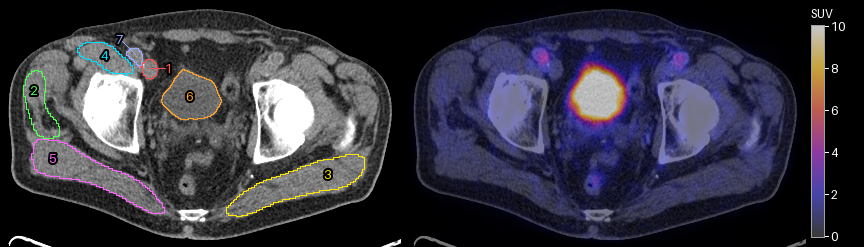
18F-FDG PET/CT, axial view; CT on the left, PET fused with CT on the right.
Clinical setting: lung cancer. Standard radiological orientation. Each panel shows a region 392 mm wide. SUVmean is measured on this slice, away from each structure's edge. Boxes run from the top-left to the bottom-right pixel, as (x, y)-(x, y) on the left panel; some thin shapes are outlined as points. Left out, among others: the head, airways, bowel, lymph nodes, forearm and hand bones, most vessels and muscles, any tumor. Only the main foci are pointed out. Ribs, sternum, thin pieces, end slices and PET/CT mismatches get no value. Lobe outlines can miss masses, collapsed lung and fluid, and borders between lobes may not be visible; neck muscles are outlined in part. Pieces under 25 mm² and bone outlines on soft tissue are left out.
Pelvic level.
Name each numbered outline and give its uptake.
1: right external iliac or femoral vein, SUVmean 1.3
2: right gluteus medius, SUVmean 1.0
3: left gluteus maximus, SUVmean 0.8
4: right iliopsoas, SUVmean 1.0
5: right gluteus maximus, SUVmean 0.7
6: urinary bladder, peak above SUV 10, the top of the scale
7: right external iliac or femoral artery
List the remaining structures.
Left external iliac or femoral artery: (263, 51)-(284, 75); SUVmean 2.9
Left external iliac or femoral vein: (250, 62)-(264, 79)
Right gluteus minimus: outline (60, 73) (65, 76) (65, 98) (81, 114) (92, 136) (80, 132) (57, 112) (53, 91); SUVmean 0.8
Left iliopsoas: (276, 54)-(322, 82); SUVmean 1.0
Left ilium and acetabulum: (253, 79)-(306, 162); SUVmean 0.9
Right ilium and acetabulum: (85, 73)-(142, 153); SUVmean 0.9
Sacrum: (179, 210)-(207, 219)
Left femur: (273, 96)-(314, 133) and (340, 118)-(354, 150); SUVmean 0.5
Right femur: (98, 101)-(106, 108)